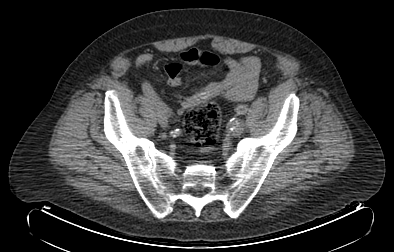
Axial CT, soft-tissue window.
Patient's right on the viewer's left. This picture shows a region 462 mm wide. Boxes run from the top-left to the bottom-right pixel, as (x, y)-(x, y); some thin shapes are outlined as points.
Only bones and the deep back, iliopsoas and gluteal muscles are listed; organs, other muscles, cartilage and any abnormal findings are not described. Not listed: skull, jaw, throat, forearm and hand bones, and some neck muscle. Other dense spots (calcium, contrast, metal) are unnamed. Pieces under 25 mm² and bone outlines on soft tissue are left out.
Pelvic level.
Labeled structures:
- Left ilium: outline (292, 94) (298, 100) (295, 133) (273, 159) (250, 201) (236, 217) (231, 217) (225, 207) (237, 190) (244, 172) (247, 150) (243, 141) (257, 140) (268, 134) (276, 125) (286, 100)
- Right ilium: outline (109, 91) (113, 91) (116, 96) (127, 128) (135, 137) (150, 142) (148, 157) (155, 183) (171, 208) (163, 217) (155, 216) (143, 200) (123, 155) (106, 135) (105, 95)
- Sacrum: (149, 143)-(246, 215)
- Left deep back muscles: (203, 205)-(222, 222)
- Right deep back muscles: (172, 204)-(191, 221)
- Left gluteus maximus: outline (309, 183) (316, 183) (300, 194) (289, 208) (264, 215) (254, 213) (262, 202)
- Right gluteus maximus: outline (68, 177) (88, 179) (124, 194) (142, 206) (144, 215) (137, 218) (83, 195) (68, 185)
- Left gluteus medius: (265, 105)-(349, 190)
- Right gluteus medius: (52, 102)-(129, 186)
- Left gluteus minimus: outline (307, 97) (314, 98) (321, 104) (311, 135) (299, 150) (281, 157) (282, 150) (299, 131) (300, 106)
- Right gluteus minimus: outline (88, 97) (97, 99) (102, 129) (118, 151) (119, 158) (111, 156) (92, 138) (86, 106)
- Left iliopsoas: (245, 79)-(295, 137)
- Right iliopsoas: (100, 80)-(155, 137)